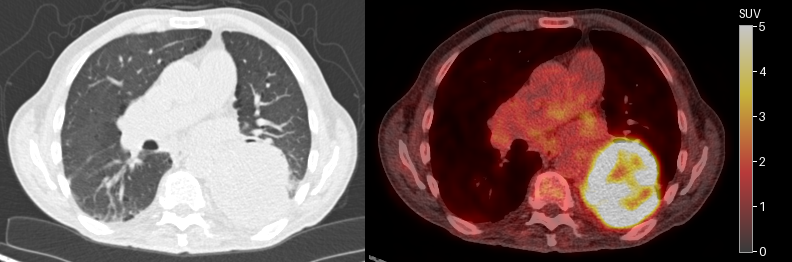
PET/CT with FDG, axial slice (lung window); CT on the left, PET fused with CT on the right.
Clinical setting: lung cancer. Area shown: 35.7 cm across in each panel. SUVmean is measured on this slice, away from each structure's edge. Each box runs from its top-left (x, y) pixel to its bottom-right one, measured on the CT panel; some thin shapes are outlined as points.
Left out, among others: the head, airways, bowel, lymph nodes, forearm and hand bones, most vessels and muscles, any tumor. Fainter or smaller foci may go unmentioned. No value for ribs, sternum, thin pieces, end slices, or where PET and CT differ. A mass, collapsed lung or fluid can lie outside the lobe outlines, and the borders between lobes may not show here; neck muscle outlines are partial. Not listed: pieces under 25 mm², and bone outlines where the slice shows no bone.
Chest.
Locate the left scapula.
At (312, 147) to (338, 193).
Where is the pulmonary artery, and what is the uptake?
Outline (215, 52) (227, 55) (234, 68) (233, 87) (227, 96) (219, 104) (194, 114) (184, 124) (135, 144) (131, 134) (135, 126) (147, 125) (172, 109) (193, 108) (197, 104) (201, 61); SUVmean 1.4.
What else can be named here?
Left ribs: (278, 48) to (302, 80) and (309, 111) to (316, 131) and (308, 152) to (317, 171) and (295, 185) to (307, 204) and (252, 220) to (285, 239)
Right middle lobe: (108, 114) to (122, 147)
Left deep back muscles: (189, 228) to (225, 247); SUVmean 0.7
Left upper lobe: (221, 31) to (310, 185); SUVmean 0.5
Right lower lobe: (68, 143) to (171, 222); SUVmean 0.6
Right deep back muscles: (137, 226) to (176, 247); SUVmean 0.8
Sternum: (170, 17) to (204, 27)
Vertebrae (parts of two levels): (165, 172) to (202, 210) and (157, 214) to (210, 234) and (178, 234) to (185, 245); SUVmean 1.9
Aorta: (161, 61) to (197, 99) and (185, 151) to (214, 177); SUVmean 1.5
Right scapula: outline (31, 141) (37, 147) (47, 173) (55, 185) (54, 188) (47, 183) (44, 174) (31, 157)
Right ribs: (66, 54) to (87, 84) and (54, 109) to (63, 131) and (52, 143) to (60, 164) and (58, 177) to (70, 196) and (80, 217) to (111, 233)
Right upper lobe: (61, 29) to (211, 177); SUVmean 0.5
An area of increased uptake lies in the chest, left of the midline, next to the left upper lobe, covering (210, 137) to (291, 228); peak above SUV 5, the top of the scale.